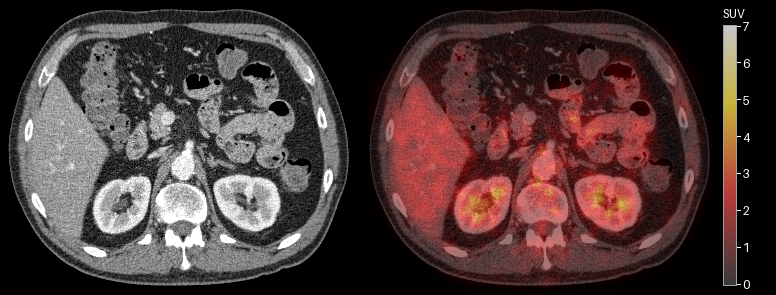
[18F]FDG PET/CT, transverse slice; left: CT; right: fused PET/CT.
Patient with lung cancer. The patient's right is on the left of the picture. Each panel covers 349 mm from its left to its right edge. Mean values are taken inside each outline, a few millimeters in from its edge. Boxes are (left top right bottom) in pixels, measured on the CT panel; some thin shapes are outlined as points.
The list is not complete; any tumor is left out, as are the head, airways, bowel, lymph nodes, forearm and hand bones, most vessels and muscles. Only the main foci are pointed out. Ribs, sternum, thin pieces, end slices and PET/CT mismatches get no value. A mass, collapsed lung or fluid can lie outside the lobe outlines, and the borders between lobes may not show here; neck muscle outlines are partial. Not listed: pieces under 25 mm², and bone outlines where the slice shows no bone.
Abdomen.
Left adrenal: (208 157 233 168). Left kidney, (214 175 279 231), mean SUV 2.5. Right kidney, (92 177 150 233), mean SUV 2.6. The liver is at (31 77 108 237), mean SUV 2.0. Pancreas, (148 103 170 139), mean SUV 1.4. Aorta (171 153 193 179): mean SUV 2.1. IVC: (149 150 161 157). Portal or splenic vein: (163 112 173 123). Left paraspinal muscles, (193 240 265 269), mean SUV 0.8. Right paraspinal muscles (109 244 178 271): mean SUV 0.8. The vertebrae (parts of two levels) are at (157 183 205 222) and (193 227 202 245) and (165 230 172 243) and (169 235 198 268), mean SUV 2.8. The right ribs are at (39 67 53 85) and (25 120 31 140) and (32 193 45 216) and (139 235 150 243) and (85 247 105 256). The left ribs are at (305 70 314 83) and (317 107 325 126) and (323 170 332 191) and (279 234 299 248) and (220 235 235 242).
On PET there is increased uptake at (234 196 238 202) and (257 201 264 207), in or next to the left kidney (highest among them: SUV up to 4.5 here). On PET there is increased uptake at (131 191 138 197), in or next to the right kidney (SUV up to 4.2 here).